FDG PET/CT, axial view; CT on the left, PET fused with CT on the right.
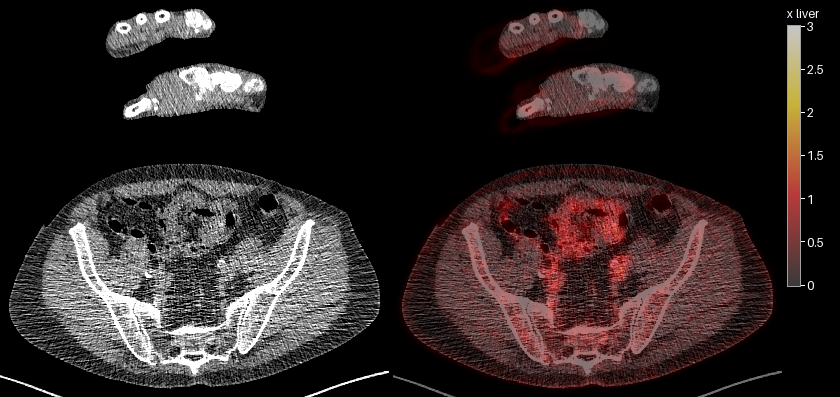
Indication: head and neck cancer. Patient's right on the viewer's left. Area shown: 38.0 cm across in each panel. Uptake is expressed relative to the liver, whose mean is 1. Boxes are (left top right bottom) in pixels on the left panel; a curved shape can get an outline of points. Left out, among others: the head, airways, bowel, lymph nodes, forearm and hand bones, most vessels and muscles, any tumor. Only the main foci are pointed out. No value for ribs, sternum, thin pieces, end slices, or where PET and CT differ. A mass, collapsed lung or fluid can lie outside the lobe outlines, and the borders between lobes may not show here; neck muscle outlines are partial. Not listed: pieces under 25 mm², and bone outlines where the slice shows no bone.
Pelvic level.
[{"structure": "left iliac artery", "location": "(229 255 234 260)"}, {"structure": "right iliac artery", "location": "(144 268 155 276)"}, {"structure": "left iliac vein", "location": "(221 264 235 281)"}, {"structure": "right iliac vein", "location": "(153 270 165 280)"}, {"structure": "left deep back muscles", "location": "(209 362 222 369)"}, {"structure": "right deep back muscles", "location": "(162 362 188 372)"}, {"structure": "left gluteus maximus", "location": "outline 326,308 334,308 337,315 319,334 265,363 246,363 273,339", "uptake": "mean uptake 0.3 times the liver's"}, {"structure": "right gluteus maximus", "location": "outline 64,322 74,322 114,345 131,356 137,367 124,369 95,354 68,334 62,326", "uptake": "mean uptake 0.2 times the liver's"}, {"structure": "left gluteus medius", "location": "outline 330,233 336,234 345,262 345,281 339,295 304,310 279,329 270,330 275,314 317,264", "uptake": "mean uptake 0.3 times the liver's"}, {"structure": "right gluteus medius", "location": "outline 53,245 60,248 67,275 75,287 111,319 114,335 102,334 89,324 62,315 48,306 42,295 42,268", "uptake": "mean uptake 0.3 times the liver's"}, {"structure": "left gluteus minimus", "location": "outline 315,228 326,233 316,264 302,283 287,290 303,267 310,231", "uptake": "mean uptake 0.3 times the liver's"}, {"structure": "right gluteus minimus", "location": "outline 64,241 71,242 78,269 98,301 88,297 68,275 62,247", "uptake": "mean uptake 0.3 times the liver's"}, {"structure": "left iliopsoas", "location": "(232 216 303 283)", "uptake": "mean uptake 0.3 times the liver's"}, {"structure": "right iliopsoas", "location": "(90 231 148 292)", "uptake": "mean uptake 0.3 times the liver's"}, {"structure": "left ilium", "location": "outline 307,220 313,224 302,266 279,294 255,343 242,353 238,349 238,335 246,311 246,296 254,288 269,282 283,268", "uptake": "mean uptake 0.5 times the liver's"}, {"structure": "right ilium", "location": "outline 78,224 84,227 95,269 101,278 134,301 132,311 145,336 148,361 140,360 129,349 106,303 84,278 75,242 69,232", "uptake": "mean uptake 0.5 times the liver's"}, {"structure": "sacrum", "location": "(135 298 246 374)", "uptake": "mean uptake 0.5 times the liver's"}]